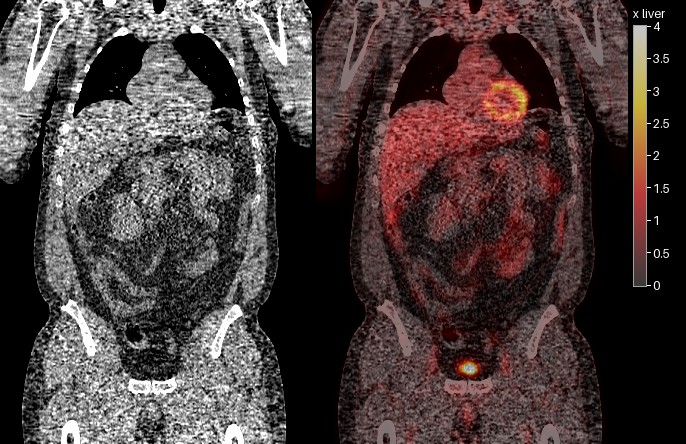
FDG PET/CT, coronal view; CT on the left, PET fused with CT on the right.
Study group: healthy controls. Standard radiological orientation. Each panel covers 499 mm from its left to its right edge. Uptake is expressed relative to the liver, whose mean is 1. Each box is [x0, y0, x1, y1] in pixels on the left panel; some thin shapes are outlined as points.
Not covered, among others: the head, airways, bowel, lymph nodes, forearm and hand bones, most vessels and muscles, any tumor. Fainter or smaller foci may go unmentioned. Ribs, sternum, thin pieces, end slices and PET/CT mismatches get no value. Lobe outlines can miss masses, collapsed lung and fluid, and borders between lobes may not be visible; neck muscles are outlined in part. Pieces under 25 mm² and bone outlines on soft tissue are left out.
The plane lies in the middle of the trunk.
[{"structure": "liver", "location": "[63, 101, 179, 216]", "uptake": "mean uptake on this slice 1.0 times the whole liver's mean"}, {"structure": "left lower lobe", "location": "[240, 110, 244, 113]"}, {"structure": "right middle lobe", "location": "[73, 76, 132, 116]", "uptake": "mean uptake 0.2 times the liver's"}, {"structure": "left upper lobe", "location": "[174, 35, 243, 110]", "uptake": "mean uptake 0.2 times the liver's"}, {"structure": "right upper lobe", "location": "[87, 35, 146, 75]", "uptake": "mean uptake 0.2 times the liver's"}, {"structure": "pancreas", "location": "[132, 152, 177, 207]", "uptake": "mean uptake 0.5 times the liver's"}, {"structure": "stomach", "location": "[178, 122, 207, 141]", "uptake": "mean uptake 0.8 times the liver's"}, {"structure": "left thyroid lobe", "location": "[161, 0, 174, 17]", "uptake": "mean uptake 0.7 times the liver's"}, {"structure": "right thyroid lobe", "location": "[144, 1, 155, 17]"}, {"structure": "myocardium", "location": "outline 185,79 199,81 206,85 210,91 211,106 203,118 173,118 169,113 163,98 170,101 171,105 181,114 196,114 204,106 204,91 198,85 176,84 177,81 184,81", "uptake": "mean uptake 2.0 times the liver's"}, {"structure": "right atrium", "location": "[126, 70, 159, 110]", "uptake": "mean uptake 0.8 times the liver's"}, {"structure": "left ventricle", "location": "[164, 84, 203, 113]", "uptake": "mean uptake 1.4 times the liver's"}, {"structure": "right ventricle", "location": "[150, 98, 170, 118]", "uptake": "mean uptake 0.9 times the liver's"}, {"structure": "aorta", "location": "[142, 45, 170, 93]", "uptake": "mean uptake 0.9 times the liver's"}, {"structure": "left external iliac artery", "location": "[182, 344, 189, 351]"}, {"structure": "right common iliac artery", "location": "[144, 255, 157, 274]"}, {"structure": "right external iliac artery", "location": "[115, 343, 120, 352]"}, {"structure": "left external iliac or femoral vein", "location": "[181, 350, 189, 368]", "uptake": "mean uptake 0.6 times the liver's"}, {"structure": "right external iliac or femoral vein", "location": "[113, 353, 120, 370]"}, {"structure": "pulmonary artery", "location": "[163, 56, 182, 74]", "uptake": "mean uptake 0.8 times the liver's"}, {"structure": "left gluteus medius", "location": "[229, 324, 257, 365]", "uptake": "mean uptake 0.2 times the liver's"}, {"structure": "right gluteus medius", "location": "[44, 325, 68, 371]", "uptake": "mean uptake 0.2 times the liver's"}, {"structure": "left gluteus minimus", "location": "[222, 327, 235, 358]", "uptake": "mean uptake 0.2 times the liver's"}, {"structure": "right gluteus minimus", "location": "[69, 317, 81, 357]", "uptake": "mean uptake 0.2 times the liver's"}, {"structure": "left iliopsoas", "location": "[190, 309, 228, 405]", "uptake": "mean uptake 0.2 times the liver's"}, {"structure": "right iliopsoas", "location": "[77, 309, 114, 401]", "uptake": "mean uptake 0.2 times the liver's"}, {"structure": "left ilium", "location": "outline 233,305 238,306 241,314 226,328 221,340 219,354 213,358 211,346 214,337 218,335 224,318", "uptake": "mean uptake 0.3 times the liver's"}, {"structure": "left pubic bone", "location": "[152, 378, 175, 395]", "uptake": "mean uptake 0.5 times the liver's"}, {"structure": "right ilium", "location": "outline 69,299 78,306 88,328 93,340 93,355 89,355 87,352 83,342 82,331 76,319 62,308", "uptake": "mean uptake 0.3 times the liver's"}, {"structure": "right pubic bone", "location": "[129, 380, 150, 393]", "uptake": "mean uptake 0.6 times the liver's"}, {"structure": "left clavicle", "location": "[204, 0, 215, 5]"}, {"structure": "right clavicle", "location": "[102, 0, 115, 6]"}, {"structure": "left femur", "location": "[224, 423, 243, 443]", "uptake": "mean uptake 0.1 times the liver's"}, {"structure": "right femur", "location": "[60, 419, 79, 443]", "uptake": "mean uptake 0.2 times the liver's"}, {"structure": "left humerus", "location": "[249, 0, 286, 65]", "uptake": "mean uptake 0.2 times the liver's"}, {"structure": "right humerus", "location": "[24, 0, 68, 91]", "uptake": "mean uptake 0.2 times the liver's"}, {"structure": "left scapula", "location": "[236, 0, 243, 6]"}, {"structure": "right scapula", "location": "[75, 1, 82, 11]"}, {"structure": "right ribs", "location": "[113, 28, 126, 36] and [97, 47, 101, 53] and [84, 64, 88, 71] and [77, 84, 81, 91] and [68, 104, 73, 112] and [63, 125, 67, 132] and [58, 147, 62, 154] and [57, 174, 61, 185]"}, {"structure": "left ribs", "location": "[190, 26, 203, 33] and [216, 41, 219, 47] and [229, 59, 234, 66] and [238, 78, 242, 85] and [243, 97, 248, 105] and [249, 116, 252, 124] and [252, 138, 257, 147] and [256, 164, 260, 173] and [252, 195, 258, 206]"}]
There is increased uptake at [143, 362, 160, 374] (peak above 4 times the liver's mean, the top of the scale).